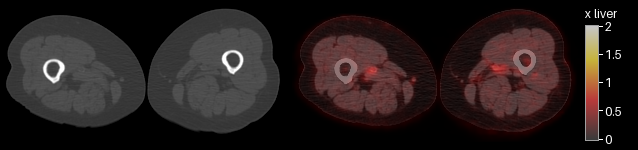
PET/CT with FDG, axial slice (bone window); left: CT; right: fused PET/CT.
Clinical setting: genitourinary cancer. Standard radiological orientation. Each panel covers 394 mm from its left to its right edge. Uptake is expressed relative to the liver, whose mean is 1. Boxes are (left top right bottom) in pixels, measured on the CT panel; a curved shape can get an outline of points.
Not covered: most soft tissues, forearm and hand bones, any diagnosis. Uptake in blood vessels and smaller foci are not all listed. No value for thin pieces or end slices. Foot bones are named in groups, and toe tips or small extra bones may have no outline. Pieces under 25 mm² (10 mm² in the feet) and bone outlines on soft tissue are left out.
The slice passes through the thighs.
| Structure | Location | Uptake |
|---|---|---|
| left femur | (221 49 243 74) | about 0.2 x liver |
| right femur | (42 58 65 83) | about 0.2 x liver |